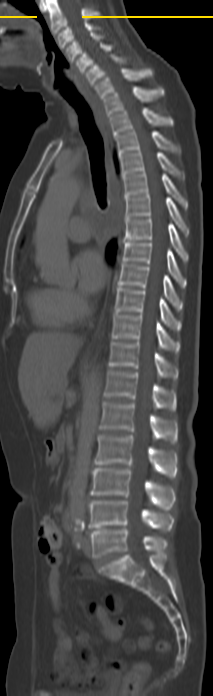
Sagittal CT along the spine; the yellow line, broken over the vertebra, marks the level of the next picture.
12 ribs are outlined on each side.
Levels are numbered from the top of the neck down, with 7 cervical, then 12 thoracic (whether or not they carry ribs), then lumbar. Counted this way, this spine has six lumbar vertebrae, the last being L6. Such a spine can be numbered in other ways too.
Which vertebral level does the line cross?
The slice is at C2.
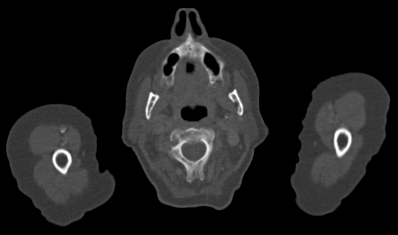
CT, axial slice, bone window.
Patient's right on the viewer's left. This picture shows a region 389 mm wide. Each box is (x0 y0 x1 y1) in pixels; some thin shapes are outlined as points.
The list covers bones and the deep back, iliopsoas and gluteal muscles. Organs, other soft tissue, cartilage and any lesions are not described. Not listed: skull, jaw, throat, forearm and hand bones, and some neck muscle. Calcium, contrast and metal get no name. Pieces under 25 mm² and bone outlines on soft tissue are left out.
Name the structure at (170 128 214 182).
C2.
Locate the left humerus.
At (334 125 351 158).
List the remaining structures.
Right humerus: (52 147 71 174)